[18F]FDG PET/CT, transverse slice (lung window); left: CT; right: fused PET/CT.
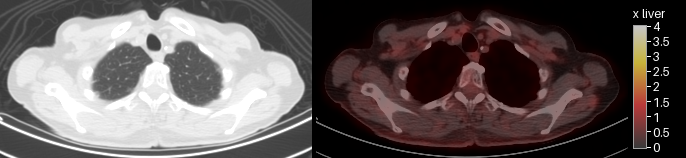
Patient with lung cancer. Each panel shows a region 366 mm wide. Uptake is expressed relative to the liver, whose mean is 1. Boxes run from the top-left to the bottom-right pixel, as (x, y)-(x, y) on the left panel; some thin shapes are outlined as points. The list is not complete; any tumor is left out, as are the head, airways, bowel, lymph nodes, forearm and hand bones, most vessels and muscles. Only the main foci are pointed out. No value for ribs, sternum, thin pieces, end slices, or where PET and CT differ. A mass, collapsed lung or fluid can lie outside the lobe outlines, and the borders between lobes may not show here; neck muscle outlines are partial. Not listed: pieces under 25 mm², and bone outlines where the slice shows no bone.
Level of the thoracic inlet.
Outlined structures:
Left upper lobe: (164, 40)-(223, 106); mean uptake 0.2 times the liver's
Right upper lobe: (91, 42)-(151, 101); mean uptake 0.2 times the liver's
Left deep back muscles: (157, 105)-(178, 123); mean uptake 0.3 times the liver's
Right deep back muscles: (127, 102)-(149, 123); mean uptake 0.4 times the liver's
Left clavicle: (172, 18)-(194, 35)
Right clavicle: (112, 23)-(129, 38)
Left scapula: outline (256, 88) (264, 91) (265, 96) (255, 99) (233, 130) (227, 133) (234, 125) (236, 116) (229, 111) (221, 112); mean uptake 0.3 times the liver's
Right scapula: outline (52, 82) (59, 84) (71, 97) (90, 110) (76, 113) (76, 119) (84, 131) (78, 130) (59, 99) (45, 91) (46, 85); mean uptake 0.3 times the liver's
Vertebrae (parts of three levels): (150, 62)-(163, 67) and (143, 68)-(166, 87) and (160, 94)-(166, 98) and (140, 95)-(166, 111) and (127, 102)-(135, 109) and (169, 102)-(179, 110); mean uptake 0.5 times the liver's
Right ribs: (109, 42)-(115, 49) and (83, 67)-(92, 79) and (85, 90)-(93, 99) and (108, 93)-(136, 108)
Left ribs: (199, 45)-(211, 56) and (223, 69)-(231, 81) and (222, 89)-(230, 98) and (172, 96)-(208, 113)